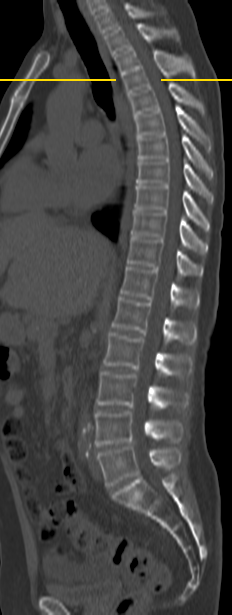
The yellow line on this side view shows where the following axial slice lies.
The line crosses the T4 vertebral body.
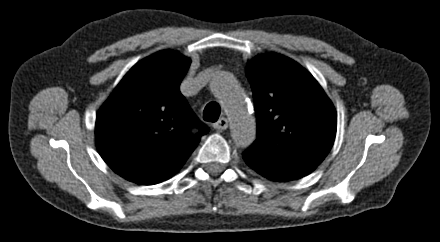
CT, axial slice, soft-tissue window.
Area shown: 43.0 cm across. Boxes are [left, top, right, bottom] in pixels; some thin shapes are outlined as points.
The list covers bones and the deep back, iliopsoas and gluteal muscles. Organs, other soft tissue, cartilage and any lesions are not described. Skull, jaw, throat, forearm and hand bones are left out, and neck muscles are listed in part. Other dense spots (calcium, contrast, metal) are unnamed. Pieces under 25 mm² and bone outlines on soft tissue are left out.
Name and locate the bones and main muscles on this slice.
Labeled structures:
T4 vertebra: [197, 134, 228, 162] and [225, 172, 236, 181]
Part of T5: [174, 179, 194, 193] and [195, 168, 207, 178] and [239, 185, 250, 191] and [222, 169, 233, 176]
Left 2nd rib: [308, 65, 325, 88]
Left 3rd rib: [332, 119, 342, 154]
Left 4th rib: [292, 172, 321, 188]
Left 5th rib: [256, 185, 263, 189]
Right 2nd rib: [114, 57, 139, 85]
Right 3rd rib: [86, 111, 94, 128]
Right 4th rib: [88, 148, 105, 171]
Right 5th rib: outline 189,168 171,193 131,191 132,188 166,182
Sternum: [189, 33, 249, 51]
Left scapula: outline 368,135 382,135 384,139 368,147 363,163 350,177 347,188 352,198 343,201 334,193 327,193 313,199 304,209 305,201 312,193 335,186 359,164
Right scapula: outline 51,139 67,143 73,170 99,197 118,204 123,216 118,216 110,208 89,205 90,193 70,169 66,151 61,147 53,147
Left deep back muscles: [219, 186, 253, 210]
Right deep back muscles: [174, 185, 208, 208]